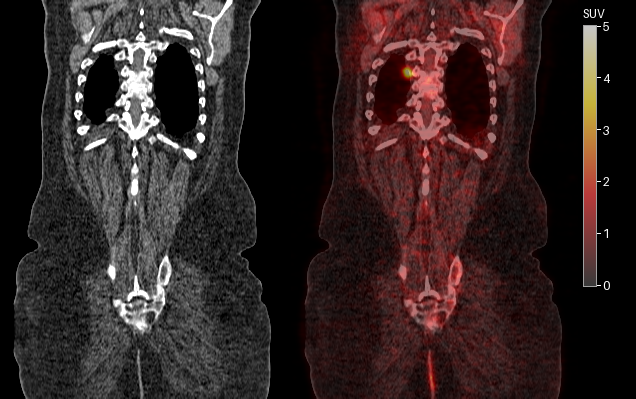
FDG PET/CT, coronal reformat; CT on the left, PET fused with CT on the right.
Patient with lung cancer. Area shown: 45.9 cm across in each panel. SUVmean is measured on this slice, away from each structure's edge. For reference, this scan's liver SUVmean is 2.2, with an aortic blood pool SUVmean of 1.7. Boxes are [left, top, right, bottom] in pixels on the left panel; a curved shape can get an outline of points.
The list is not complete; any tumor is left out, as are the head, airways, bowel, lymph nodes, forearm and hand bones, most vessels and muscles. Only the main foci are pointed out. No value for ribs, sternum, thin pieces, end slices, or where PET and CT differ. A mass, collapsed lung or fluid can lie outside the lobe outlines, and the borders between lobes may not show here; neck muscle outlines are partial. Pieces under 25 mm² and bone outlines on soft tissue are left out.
The plane lies in the back part of the trunk.
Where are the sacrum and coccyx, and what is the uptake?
Outline 135,277 137,287 146,292 148,296 147,302 151,303 152,296 157,293 157,283 163,288 164,292 164,302 157,316 155,317 154,310 147,310 143,313 146,327 142,332 133,323 129,323 120,316 120,311 122,310 120,302 116,306 113,304 113,300 120,300 121,303 127,302 129,292 134,289; SUVmean 1.0.
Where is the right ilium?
At [108, 264, 114, 278].
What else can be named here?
Left lower lobe: [155, 45, 196, 134]; SUVmean 0.4, well below the liver
Right gluteus maximus: [82, 272, 125, 394]; SUVmean 0.5
Left gluteus maximus: [152, 264, 222, 394]; SUVmean 0.5
Left ribs: [164, 28, 191, 38] and [159, 43, 168, 50] and [190, 49, 198, 57] and [149, 52, 155, 61] and [195, 64, 201, 74] and [147, 67, 151, 78] and [197, 81, 203, 91] and [148, 82, 151, 91] and [199, 97, 203, 106] and [147, 97, 152, 108] and [199, 114, 204, 123] and [151, 116, 157, 125] and [197, 133, 203, 141] and [157, 133, 177, 147] and [183, 148, 195, 158]
Left scapula: outline 227,0 231,0 231,3 213,26 210,37 212,57 210,63 207,63 207,58 211,53 208,40 211,22 208,18 193,14 193,11 200,15 215,17 222,10
Right lower lobe: [83, 56, 117, 123]; SUVmean 0.5, well below the liver
Right scapula: [82, 26, 93, 40]
Left deep back muscles: [140, 142, 184, 289] and [144, 0, 166, 38]; SUVmean 0.7
Right deep back muscles: [81, 133, 132, 295] and [113, 6, 137, 40]; SUVmean 0.7
Left ilium: [157, 255, 170, 284]; SUVmean 1.5
Vertebrae (parts of 12 levels): [140, 9, 142, 14] and [140, 22, 142, 27] and [158, 30, 161, 33] and [136, 32, 145, 40] and [117, 39, 158, 53] and [127, 52, 132, 63] and [144, 52, 149, 68] and [126, 71, 148, 85] and [126, 86, 147, 100] and [124, 101, 129, 110] and [141, 103, 145, 111] and [118, 112, 151, 138] and [149, 137, 154, 143] and [132, 146, 137, 156] and [131, 163, 137, 173] and [131, 178, 137, 194]; SUVmean 1.1
Right ribs: [93, 41, 115, 51] and [115, 51, 125, 59] and [81, 58, 90, 68] and [121, 66, 127, 78] and [77, 75, 84, 85] and [121, 81, 126, 91] and [76, 92, 81, 102] and [116, 94, 124, 106] and [75, 111, 80, 119] and [107, 114, 118, 121] and [77, 126, 88, 134] and [87, 140, 101, 147]
There is a focus of increased uptake in the chest, right of the midline, next to the right lower lobe and a right rib (peak SUV 4.6 in this picture), at [112, 67, 120, 76].